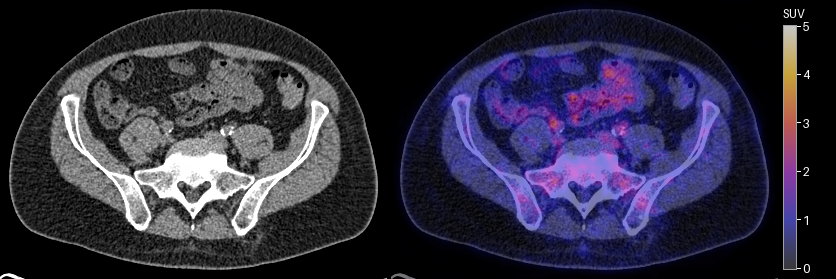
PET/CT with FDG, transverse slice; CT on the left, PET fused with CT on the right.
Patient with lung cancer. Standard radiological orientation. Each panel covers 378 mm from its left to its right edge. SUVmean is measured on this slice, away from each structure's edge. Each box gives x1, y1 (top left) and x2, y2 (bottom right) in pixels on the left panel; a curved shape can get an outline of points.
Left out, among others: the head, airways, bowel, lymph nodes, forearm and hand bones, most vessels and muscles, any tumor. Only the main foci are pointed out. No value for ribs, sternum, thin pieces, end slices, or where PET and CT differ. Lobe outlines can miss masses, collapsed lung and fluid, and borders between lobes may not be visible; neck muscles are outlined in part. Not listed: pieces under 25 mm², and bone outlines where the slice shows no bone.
The slice passes through the pelvis.
Anatomy and uptake:
Left iliac artery: x1=221 y1=124 x2=235 y2=135
Right iliac artery: x1=161 y1=121 x2=173 y2=134
Left iliac vein: x1=204 y1=130 x2=229 y2=149; mean SUV 1.7
Right iliac vein: x1=159 y1=135 x2=170 y2=145
Left paraspinal muscles: x1=198 y1=207 x2=229 y2=239; mean SUV 0.8
Right paraspinal muscles: x1=153 y1=204 x2=186 y2=235; mean SUV 0.6
Left gluteus medius: outline 327,124 334,126 338,136 337,166 329,182 277,214 264,214 262,207 278,184 303,167 318,151; mean SUV 0.7
Right gluteus medius: outline 56,124 63,130 73,151 120,193 121,208 114,208 88,194 62,175 50,152 51,127; mean SUV 0.7
Left iliacus muscle: outline 307,113 309,131 301,151 286,165 262,174 259,169 262,161 284,148; mean SUV 0.7
Left psoas muscle: x1=233 y1=124 x2=272 y2=157; mean SUV 0.8
Right psoas muscle: x1=121 y1=118 x2=158 y2=158; mean SUV 0.9
Right iliacus muscle: outline 81,119 84,119 92,134 126,166 124,171 105,165 88,148 81,131; mean SUV 0.7
Left iliac bone: outline 311,99 317,99 327,107 314,145 295,168 267,190 258,207 257,220 239,235 231,220 245,193 258,179 289,166 304,148 310,131; mean SUV 1.2
Right iliac bone: outline 70,93 80,96 76,120 86,148 105,167 130,176 137,183 149,209 146,228 134,228 125,215 124,198 116,184 71,142 61,105 64,96; mean SUV 1.2
Sacrum: x1=134 y1=152 x2=253 y2=217; mean SUV 1.5